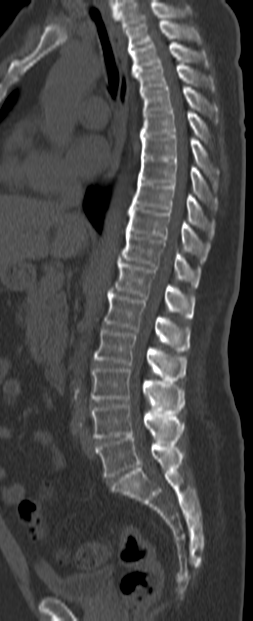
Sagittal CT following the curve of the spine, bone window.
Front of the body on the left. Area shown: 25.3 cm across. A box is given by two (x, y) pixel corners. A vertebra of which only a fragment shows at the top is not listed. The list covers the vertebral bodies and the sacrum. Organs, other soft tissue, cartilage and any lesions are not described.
The T1 vertebra is at (119, 6)-(140, 24). The T2 vertebra is at (127, 26)-(147, 45). The T3 vertebra is at (132, 47)-(155, 67). T4 at (137, 68)-(164, 88). The T5 vertebra is at (142, 90)-(171, 110). T6 at (145, 112)-(175, 134). T7 at (142, 138)-(175, 158). T8: (140, 159)-(177, 182). T9 at (136, 183)-(174, 209). The T10 vertebra is at (128, 208)-(169, 236). T11 at (123, 237)-(163, 266). T12 at (116, 264)-(154, 293). L1 at (105, 295)-(144, 328). L2 at (95, 331)-(135, 362). L3 at (92, 369)-(128, 398). L4 at (93, 405)-(131, 437). L5 at (100, 437)-(138, 476). Sacrum and coccyx at (111, 465)-(200, 590).